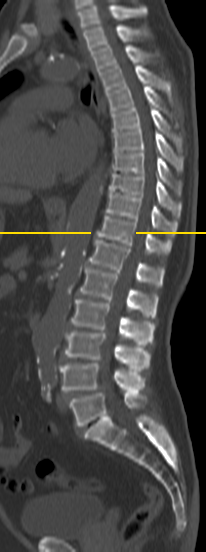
Sagittal CT along the spine; the yellow line, broken over the vertebra, marks the level of the next picture.
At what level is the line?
The line crosses the T11 vertebral body.
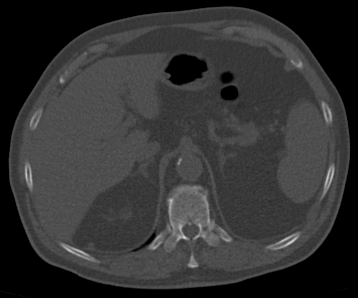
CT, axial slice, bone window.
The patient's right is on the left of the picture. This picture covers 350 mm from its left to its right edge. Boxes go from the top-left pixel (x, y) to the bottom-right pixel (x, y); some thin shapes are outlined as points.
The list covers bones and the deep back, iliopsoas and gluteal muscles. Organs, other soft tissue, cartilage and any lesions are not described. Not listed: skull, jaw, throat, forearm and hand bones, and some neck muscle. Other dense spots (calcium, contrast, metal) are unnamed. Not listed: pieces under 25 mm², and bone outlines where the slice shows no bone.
| Structure | Location |
|---|---|
| part of T10 | (188, 251) to (196, 267) |
| T11 | (164, 185) to (218, 250) |
| left rib 7 | (293, 60) to (301, 69) |
| left rib 8 | (322, 102) to (330, 126) |
| left rib 9 | (321, 165) to (333, 199) |
| left rib 10 | (265, 233) to (298, 249) |
| left rib 11 | (211, 221) to (231, 241) |
| right rib 8 | (30, 110) to (41, 130) |
| right rib 9 | (25, 162) to (32, 192) |
| right rib 10 | (62, 244) to (100, 263) |
| right rib 11 | (148, 226) to (169, 249) |
| left paraspinal muscles | (197, 244) to (260, 267) |
| right paraspinal muscles | (121, 247) to (186, 275) |